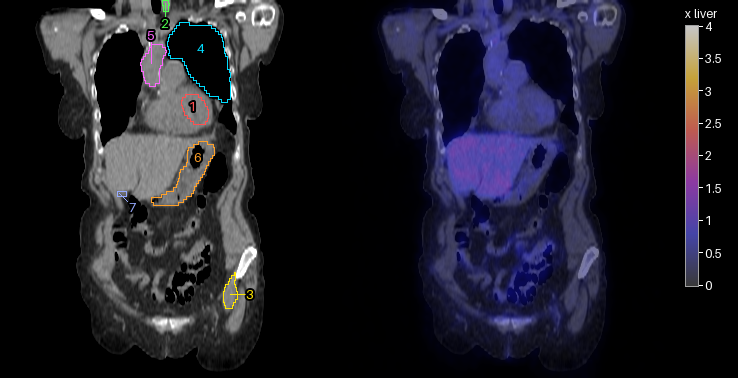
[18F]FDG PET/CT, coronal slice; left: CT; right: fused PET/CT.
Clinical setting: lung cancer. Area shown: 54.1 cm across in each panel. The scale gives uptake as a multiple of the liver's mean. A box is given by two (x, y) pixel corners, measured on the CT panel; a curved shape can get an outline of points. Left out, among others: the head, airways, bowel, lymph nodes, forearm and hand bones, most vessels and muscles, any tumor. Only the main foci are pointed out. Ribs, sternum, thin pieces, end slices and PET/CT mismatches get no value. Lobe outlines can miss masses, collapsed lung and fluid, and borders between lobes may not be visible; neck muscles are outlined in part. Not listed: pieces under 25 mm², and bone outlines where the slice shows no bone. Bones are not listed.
The plane lies in the front part of the trunk.
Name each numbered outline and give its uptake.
1: left ventricle, mean uptake 0.6 times the liver's
2: left thyroid lobe
3: left iliopsoas, mean uptake 0.3 times the liver's
4: left upper lobe, mean uptake 0.1 times the liver's
5: aorta, mean uptake 0.7 times the liver's
6: stomach, mean uptake 0.5 times the liver's
7: gallbladder
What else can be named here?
Liver: (105, 134)-(198, 199); here 1.0 times the whole liver's mean
Left lower lobe: (221, 100)-(235, 130)
Right middle lobe: (98, 87)-(138, 143); mean uptake 0.2 times the liver's
Right upper lobe: (95, 31)-(143, 96); mean uptake 0.2 times the liver's
Right thyroid lobe: (143, 0)-(150, 11)
Myocardium: outline (178, 87) (199, 87) (199, 90) (209, 97) (213, 115) (212, 121) (207, 127) (191, 127) (190, 124) (182, 121) (179, 115) (176, 115) (172, 100); mean uptake 0.5 times the liver's
Right atrium: (139, 87)-(144, 96)
Right ventricle: (145, 78)-(194, 133); mean uptake 0.6 times the liver's
Left femoral artery: (214, 309)-(215, 315)
Pulmonary artery: (163, 59)-(184, 77); mean uptake 0.7 times the liver's